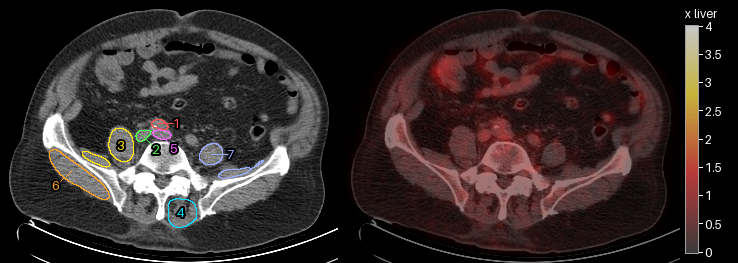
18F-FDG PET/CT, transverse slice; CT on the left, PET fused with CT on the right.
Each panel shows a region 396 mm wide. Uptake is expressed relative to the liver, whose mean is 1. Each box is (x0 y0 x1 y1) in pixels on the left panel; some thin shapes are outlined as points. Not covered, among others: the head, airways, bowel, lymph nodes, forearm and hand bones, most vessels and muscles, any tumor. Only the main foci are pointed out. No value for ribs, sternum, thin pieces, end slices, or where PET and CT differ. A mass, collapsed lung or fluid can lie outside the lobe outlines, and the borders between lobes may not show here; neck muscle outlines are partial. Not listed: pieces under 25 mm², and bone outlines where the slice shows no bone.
Pelvis.
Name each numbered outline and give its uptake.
1: right common iliac artery
2: right common iliac vein
3: right psoas and iliacus, mean uptake 0.5 times the liver's
4: left deep back muscles, mean uptake 0.4 times the liver's
5: left common iliac vein
6: right gluteus medius, mean uptake 0.3 times the liver's
7: left psoas and iliacus, mean uptake 0.3 times the liver's
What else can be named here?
Left common iliac artery: (185 134 197 145)
Right deep back muscles: (125 194 156 222); mean uptake 0.4 times the liver's
Left gluteus medius: (215 174 279 211); mean uptake 0.3 times the liver's
Left ilium: outline 278,147 285,149 288,159 286,172 262,175 230,190 212,205 212,213 201,217 198,203 215,181 250,175 262,167; mean uptake 0.6 times the liver's
Right ilium: outline 55,114 59,114 63,122 68,144 79,156 91,164 115,172 117,183 125,194 120,210 114,204 108,187 98,176 63,150 55,146 45,146 44,127 46,121; mean uptake 0.6 times the liver's
Sacrum: (118 169 146 183) and (191 175 206 189) and (182 179 188 184)
Vertebra: (140 142 193 175) and outline 148,181 160,190 176,181 183,190 184,194 169,194 166,197 161,218 156,217 159,209 156,196 150,191 139,191 141,185; mean uptake 0.7 times the liver's